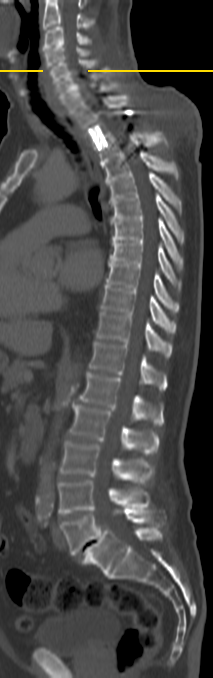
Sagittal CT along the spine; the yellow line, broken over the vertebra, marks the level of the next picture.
The line runs through the body of C5.
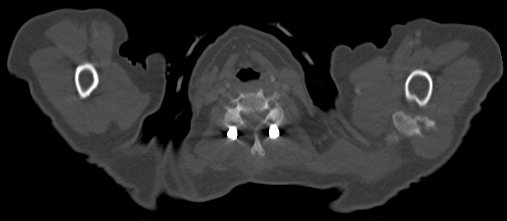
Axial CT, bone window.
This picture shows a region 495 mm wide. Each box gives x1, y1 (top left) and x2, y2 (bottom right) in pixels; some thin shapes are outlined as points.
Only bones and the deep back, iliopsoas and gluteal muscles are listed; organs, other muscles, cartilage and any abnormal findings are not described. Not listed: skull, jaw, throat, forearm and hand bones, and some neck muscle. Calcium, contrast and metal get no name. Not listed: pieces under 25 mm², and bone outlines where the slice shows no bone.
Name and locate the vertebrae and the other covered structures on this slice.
| Structure | Location |
|---|---|
| C5 vertebra | x1=223 y1=90 x2=280 y2=126 |
| part of C6 | x1=250 y1=134 x2=265 y2=155 and x1=276 y1=108 x2=283 y2=124 |
| left clavicle | x1=387 y1=133 x2=396 y2=142 |
| left humerus | x1=404 y1=69 x2=432 y2=108 |
| right humerus | x1=75 y1=62 x2=98 y2=99 |
| left scapula | x1=393 y1=111 x2=437 y2=138 |
| left deep back muscles (part) | x1=267 y1=142 x2=286 y2=163 |
| right deep back muscles (part) | x1=216 y1=147 x2=238 y2=164 |